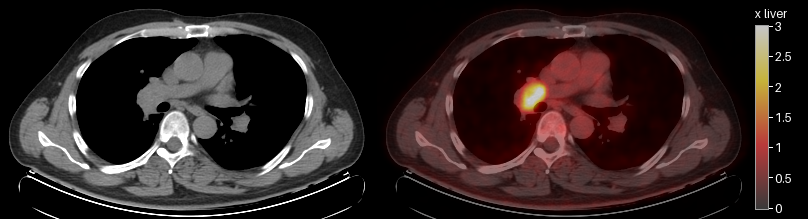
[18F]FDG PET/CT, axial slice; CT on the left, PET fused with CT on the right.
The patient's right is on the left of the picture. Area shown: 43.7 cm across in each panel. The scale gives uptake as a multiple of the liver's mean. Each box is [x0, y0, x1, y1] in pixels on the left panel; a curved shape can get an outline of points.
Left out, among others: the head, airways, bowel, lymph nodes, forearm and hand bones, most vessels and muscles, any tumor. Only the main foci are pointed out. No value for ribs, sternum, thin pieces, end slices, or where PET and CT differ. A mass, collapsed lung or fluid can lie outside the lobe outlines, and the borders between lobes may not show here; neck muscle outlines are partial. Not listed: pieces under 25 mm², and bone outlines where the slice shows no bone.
Thoracic level.
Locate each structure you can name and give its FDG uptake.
[{"structure": "left lower lobe", "location": "[199, 125, 282, 170]", "uptake": "mean uptake 0.3 times the liver's"}, {"structure": "right lower lobe", "location": "[77, 105, 161, 164]", "uptake": "mean uptake 0.3 times the liver's"}, {"structure": "left upper lobe", "location": "[215, 34, 305, 145]", "uptake": "mean uptake 0.2 times the liver's"}, {"structure": "right upper lobe", "location": "[76, 37, 195, 108]", "uptake": "mean uptake 0.2 times the liver's"}, {"structure": "aorta", "location": "[175, 52, 202, 79] and [192, 115, 217, 138]", "uptake": "mean uptake 0.7 times the liver's"}, {"structure": "pulmonary artery", "location": "outline 211,53 222,54 229,59 228,68 214,86 188,96 152,100 152,94 161,87 197,80 203,74 206,57 and [236, 119, 247, 131]", "uptake": "mean uptake 0.7 times the liver's outside the focus"}, {"structure": "left deep back muscles", "location": "[176, 158, 211, 183]", "uptake": "mean uptake 0.3 times the liver's"}, {"structure": "right deep back muscles", "location": "[140, 158, 167, 185]", "uptake": "mean uptake 0.3 times the liver's"}, {"structure": "left scapula", "location": "outline 326,139 329,139 330,141 326,147 311,148 298,160 289,165 280,167 281,165 298,158 305,150 318,141"}, {"structure": "right scapula", "location": "outline 39,132 43,133 53,143 65,149 75,161 87,165 88,168 71,160 60,147 55,145 43,145 39,139"}, {"structure": "sternum", "location": "[185, 25, 210, 37]"}, {"structure": "vertebrae (parts of two levels)", "location": "[157, 112, 193, 166] and [159, 148, 166, 152]", "uptake": "mean uptake 0.8 times the liver's"}, {"structure": "right ribs", "location": "[116, 31, 142, 44] and [76, 62, 89, 78] and [69, 96, 75, 115] and [74, 133, 86, 155] and outline 155,144 158,144 155,150 141,164 114,173 102,170 106,167 131,162"}, {"structure": "left ribs", "location": "[292, 53, 306, 72] and [304, 96, 312, 117] and [191, 135, 196, 143] and [259, 147, 288, 174]"}]
Focal uptake at the edge of the pulmonary artery, at [144, 82, 167, 110]: peak above 3 times the liver's mean, the top of the scale.